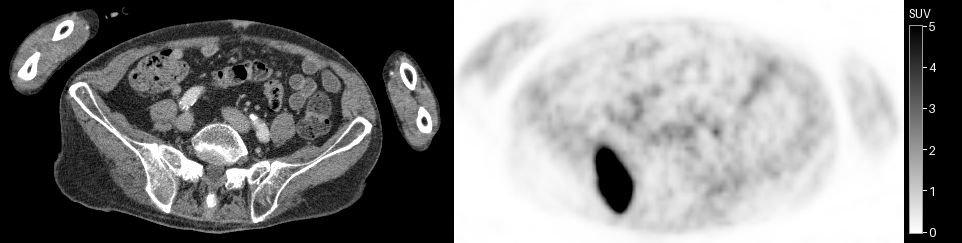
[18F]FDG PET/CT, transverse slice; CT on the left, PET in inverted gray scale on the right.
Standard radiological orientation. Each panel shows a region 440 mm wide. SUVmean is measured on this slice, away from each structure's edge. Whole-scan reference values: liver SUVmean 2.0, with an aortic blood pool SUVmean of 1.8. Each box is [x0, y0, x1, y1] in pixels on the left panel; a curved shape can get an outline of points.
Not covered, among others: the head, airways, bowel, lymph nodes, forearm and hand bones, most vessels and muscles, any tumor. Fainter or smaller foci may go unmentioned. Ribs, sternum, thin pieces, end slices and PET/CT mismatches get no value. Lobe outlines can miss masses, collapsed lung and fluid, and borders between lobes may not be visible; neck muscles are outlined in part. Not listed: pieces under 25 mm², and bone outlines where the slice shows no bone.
Pelvis.
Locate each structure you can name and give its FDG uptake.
Outlined structures:
Left iliac artery: [251, 115, 268, 142]
Right iliac artery: [180, 87, 200, 109]
Left iliac vein: [223, 107, 250, 134]; mean SUV 1.4, below the liver
Right iliac vein: [175, 113, 193, 131]
Left paraspinal muscles: [218, 193, 245, 222]; mean SUV 0.8
Right paraspinal muscles: [175, 184, 204, 216]; mean SUV 0.8
Left gluteus maximus: [280, 198, 300, 211]
Right gluteus maximus: [108, 167, 145, 202]; mean SUV 0.5
Left gluteus medius: outline 358,144 364,144 361,157 339,176 299,196 285,196 286,189 301,175; mean SUV 1.0
Right gluteus medius: outline 75,107 136,158 141,170 140,182 100,152 78,122; mean SUV 1.2
Left iliacus muscle: outline 342,126 344,129 333,145 321,154 297,162 281,159 301,147 322,143; mean SUV 0.9
Left psoas muscle: [269, 113, 293, 142]; mean SUV 1.1
Right psoas muscle: [151, 101, 177, 128]; mean SUV 1.5
Right iliacus muscle: outline 103,106 119,113 137,129 150,132 156,139 143,140 131,136 108,116; mean SUV 1.2
Left iliac bone: outline 357,117 365,118 371,124 365,136 350,148 335,152 295,174 280,190 276,206 270,213 264,219 252,222 252,193 269,176 272,163 313,161 330,149; mean SUV 1.4
Right iliac bone: outline 78,81 87,83 97,106 121,133 138,143 156,144 160,162 174,181 174,196 168,213 146,191 148,177 137,153 74,99 69,89; mean SUV 1.4 outside the focus
Sacrum: [158, 144, 200, 177] and [228, 161, 271, 183] and [208, 195, 213, 202]; mean SUV 1.2
Vertebra: [192, 124, 247, 161] and [191, 175, 198, 181] and [226, 180, 236, 188] and [207, 197, 215, 206]; mean SUV 1.8
An area of increased uptake lies at the edge of the right iliac bone, covering [141, 146, 178, 212]; peak above the display maximum of SUV 5.